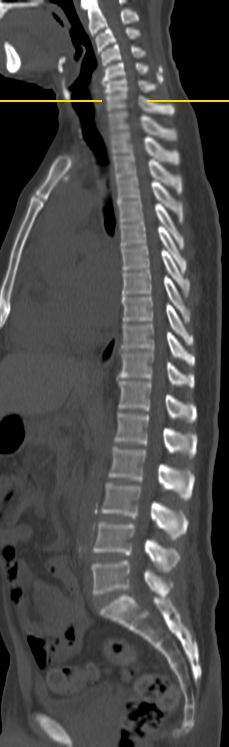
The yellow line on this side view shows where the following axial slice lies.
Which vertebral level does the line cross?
The line runs through the body of C7.
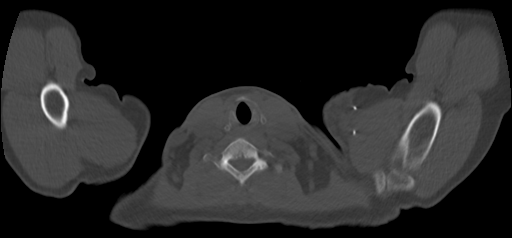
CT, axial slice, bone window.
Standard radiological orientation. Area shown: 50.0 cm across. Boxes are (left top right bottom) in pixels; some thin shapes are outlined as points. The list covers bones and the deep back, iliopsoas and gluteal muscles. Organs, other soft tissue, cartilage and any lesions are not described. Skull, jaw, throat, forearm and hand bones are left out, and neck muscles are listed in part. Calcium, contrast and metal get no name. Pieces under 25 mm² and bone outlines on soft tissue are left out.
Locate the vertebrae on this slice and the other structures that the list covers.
Labeled structures:
C7: (203 138 267 182) and (263 151 273 156)
Left clavicle: (375 173 385 191)
Left humerus: (398 100 441 171)
Right humerus: (40 80 68 129)
Left scapula: (387 168 413 188)
Left paraspinal muscles (part): (249 174 274 201)
Right paraspinal muscles (part): (201 172 233 199)